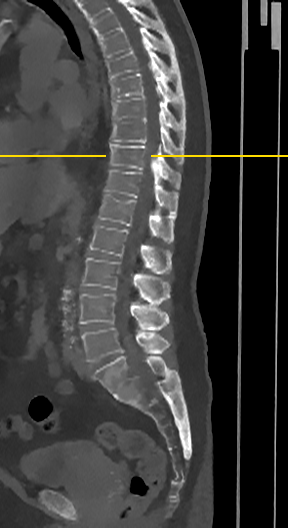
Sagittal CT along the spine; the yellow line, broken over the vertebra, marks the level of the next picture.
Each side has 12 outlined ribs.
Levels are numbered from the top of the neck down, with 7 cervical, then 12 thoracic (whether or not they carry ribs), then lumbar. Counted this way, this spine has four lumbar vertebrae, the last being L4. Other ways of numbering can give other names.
The slice is at T10.
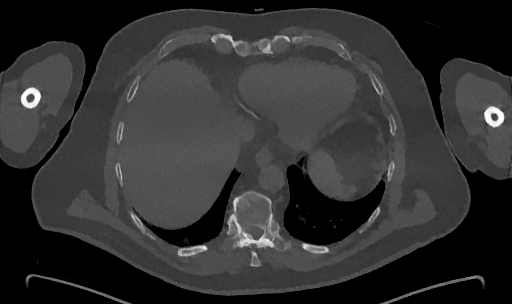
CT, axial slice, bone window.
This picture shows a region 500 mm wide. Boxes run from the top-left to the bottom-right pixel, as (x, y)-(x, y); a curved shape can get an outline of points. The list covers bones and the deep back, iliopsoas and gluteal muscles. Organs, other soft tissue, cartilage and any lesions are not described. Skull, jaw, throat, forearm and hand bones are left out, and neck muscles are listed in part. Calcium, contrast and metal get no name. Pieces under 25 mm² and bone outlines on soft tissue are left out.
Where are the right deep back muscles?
At (195, 250)-(248, 271).
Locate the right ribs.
At (158, 49)-(165, 58) and (126, 78)-(139, 103) and (117, 122)-(123, 144) and (115, 164)-(122, 187) and (131, 213)-(156, 240) and (226, 225)-(233, 238) and (178, 244)-(208, 255).
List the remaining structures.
Left humerus: (485, 104)-(506, 128)
T10 vertebra: (222, 192)-(289, 251)
Part of T9: (250, 253)-(260, 266)
Sternum: (239, 41)-(264, 55)
Left ribs: (337, 45)-(351, 61) and (369, 73)-(382, 95) and (389, 116)-(396, 135) and (388, 162)-(393, 181) and (358, 208)-(379, 234) and (275, 225)-(284, 237) and (298, 242)-(330, 253)
Right humerus: (20, 86)-(40, 108)
Left deep back muscles: (261, 250)-(311, 269)